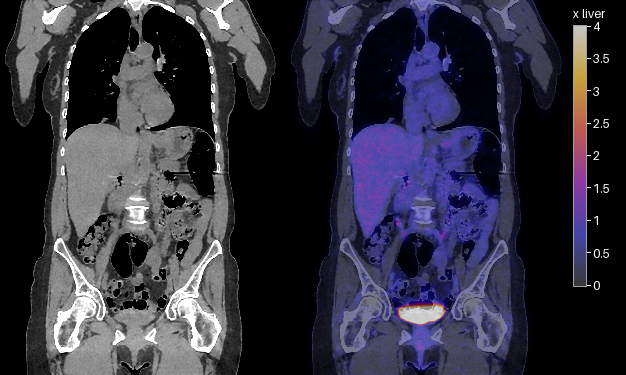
18F-FDG PET/CT, coronal slice; left: CT; right: fused PET/CT.
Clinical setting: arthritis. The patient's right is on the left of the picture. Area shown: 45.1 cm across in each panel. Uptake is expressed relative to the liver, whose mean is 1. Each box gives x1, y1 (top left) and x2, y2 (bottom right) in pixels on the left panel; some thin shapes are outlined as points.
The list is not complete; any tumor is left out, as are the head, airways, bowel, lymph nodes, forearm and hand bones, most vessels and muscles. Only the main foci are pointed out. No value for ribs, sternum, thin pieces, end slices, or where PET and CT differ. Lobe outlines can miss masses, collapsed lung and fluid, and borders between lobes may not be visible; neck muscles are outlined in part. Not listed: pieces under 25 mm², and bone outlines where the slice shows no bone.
The plane lies in the middle of the trunk.
The urinary bladder is at x1=115 y1=315 x2=154 y2=325, peak over 4 x liver, where the scale ends. Liver x1=65 y1=122 x2=137 y2=235: mean uptake on this slice 1.0 times the whole liver's mean. Left lower lobe, x1=152 y1=81 x2=214 y2=138, mean uptake 0.1 times the liver's. The right lower lobe is at x1=66 y1=109 x2=114 y2=136, mean uptake 0.1 times the liver's. Right middle lobe, x1=67 y1=80 x2=117 y2=116, mean uptake 0.1 times the liver's. Left upper lobe x1=143 y1=6 x2=209 y2=100: mean uptake 0.1 times the liver's. The right upper lobe is at x1=69 y1=7 x2=128 y2=85, mean uptake 0.1 times the liver's. Pancreas, x1=159 y1=157 x2=178 y2=169, mean uptake 0.7 times the liver's. Stomach x1=150 y1=125 x2=192 y2=158: mean uptake 0.7 times the liver's. Myocardium: outline 160,91 167,92 171,96 174,111 171,118 164,123 151,125 146,120 146,115 153,120 160,120 164,119 168,114 167,100 158,94. The left atrium is at x1=132 y1=84 x2=157 y2=114, mean uptake 0.8 times the liver's. The right atrium is at x1=116 y1=92 x2=138 y2=123, mean uptake 0.7 times the liver's. Left ventricle x1=148 y1=95 x2=168 y2=119: mean uptake 0.8 times the liver's. Aorta, x1=138 y1=146 x2=150 y2=183 and x1=136 y1=44 x2=152 y2=55, mean uptake 0.8 times the liver's. Left iliac artery: x1=146 y1=227 x2=154 y2=241. Left external iliac artery at x1=167 y1=275 x2=171 y2=281. Right iliac artery at x1=120 y1=230 x2=124 y2=234. Right external iliac artery: x1=104 y1=274 x2=106 y2=279. Left iliac vein at x1=131 y1=227 x2=145 y2=235. Left external iliac vein at x1=167 y1=282 x2=171 y2=291. Right iliac vein at x1=121 y1=224 x2=128 y2=231. Right external iliac vein at x1=102 y1=280 x2=105 y2=289. Inferior vena cava x1=120 y1=150 x2=133 y2=189 and x1=119 y1=120 x2=135 y2=138: mean uptake 0.7 times the liver's. Pulmonary artery x1=127 y1=59 x2=154 y2=79: mean uptake 0.8 times the liver's. The left gluteus medius is at x1=208 y1=255 x2=221 y2=305, mean uptake 0.2 times the liver's. Right gluteus medius, x1=48 y1=260 x2=63 y2=309, mean uptake 0.2 times the liver's. The left gluteus minimus is at x1=200 y1=265 x2=211 y2=305, mean uptake 0.2 times the liver's. The right gluteus minimus is at x1=60 y1=257 x2=72 y2=303, mean uptake 0.2 times the liver's. Left iliopsoas x1=169 y1=256 x2=203 y2=289: mean uptake 0.3 times the liver's. Right iliopsoas x1=71 y1=249 x2=107 y2=286: mean uptake 0.3 times the liver's. Right psoas at x1=113 y1=222 x2=116 y2=228. Left ilium and acetabulum, outline 213,240 219,241 221,251 213,256 203,267 197,285 197,295 185,296 175,311 175,318 168,318 165,314 165,307 171,296 186,284 194,270 208,253, mean uptake 0.4 times the liver's. Left pubic bone at x1=143 y1=327 x2=156 y2=343. Right ilium and acetabulum outline 57,237 60,237 63,241 70,258 84,278 100,292 105,309 102,318 97,318 94,305 89,299 77,298 71,266 58,251 54,250 54,241: mean uptake 0.3 times the liver's. Right inferior pubic (ischiopubic) ramus: x1=112 y1=330 x2=124 y2=343. Left femur, x1=178 y1=297 x2=221 y2=351, mean uptake 0.3 times the liver's. The right femur is at x1=54 y1=296 x2=95 y2=351, mean uptake 0.3 times the liver's. The left scapula is at outline 223,0 231,0 221,7 221,16 228,22 227,28 220,28 216,16 208,9 208,7 212,9 218,7, mean uptake 0.3 times the liver's. Right scapula x1=42 y1=4 x2=65 y2=23: mean uptake 0.4 times the liver's. Vertebrae (parts of three levels): x1=128 y1=0 x2=142 y2=9 and x1=129 y1=196 x2=141 y2=199 and x1=126 y1=206 x2=147 y2=221. Right ribs: x1=96 y1=14 x2=105 y2=19 and x1=81 y1=26 x2=88 y2=31 and x1=71 y1=45 x2=75 y2=51 and x1=67 y1=61 x2=70 y2=68 and x1=64 y1=77 x2=67 y2=84 and x1=64 y1=92 x2=68 y2=101 and x1=62 y1=109 x2=66 y2=118 and x1=62 y1=129 x2=66 y2=136 and x1=60 y1=147 x2=63 y2=155 and x1=60 y1=166 x2=63 y2=174. Left ribs: x1=145 y1=0 x2=152 y2=3 and x1=160 y1=4 x2=174 y2=13 and x1=186 y1=17 x2=193 y2=24 and x1=200 y1=32 x2=204 y2=39 and x1=206 y1=49 x2=209 y2=55 and x1=209 y1=66 x2=211 y2=73 and x1=211 y1=84 x2=213 y2=91 and x1=211 y1=104 x2=213 y2=111 and x1=214 y1=125 x2=215 y2=133 and x1=215 y1=144 x2=218 y2=151 and x1=216 y1=164 x2=219 y2=171.
On PET there is increased uptake at x1=112 y1=304 x2=158 y2=324, in or next to the urinary bladder (peak over 4 x liver, where the scale ends). The bladder's uptake reaches beyond its CT outline.